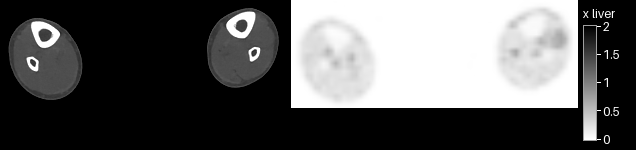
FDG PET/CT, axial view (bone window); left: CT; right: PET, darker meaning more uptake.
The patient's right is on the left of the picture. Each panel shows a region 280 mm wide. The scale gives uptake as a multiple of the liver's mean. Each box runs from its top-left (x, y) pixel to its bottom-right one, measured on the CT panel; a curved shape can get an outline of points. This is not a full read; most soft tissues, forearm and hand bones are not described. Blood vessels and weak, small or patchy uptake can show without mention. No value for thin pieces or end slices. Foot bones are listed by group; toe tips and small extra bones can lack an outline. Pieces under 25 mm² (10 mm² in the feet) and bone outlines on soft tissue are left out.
Lower legs.
Outlined structures:
- Left fibula: (248, 46) to (261, 61)
- Right fibula: (26, 55) to (39, 71)
- Left tibia: (227, 10) to (257, 38); about 0.1 x liver
- Right tibia: (30, 19) to (59, 48); about 0.1 x liver